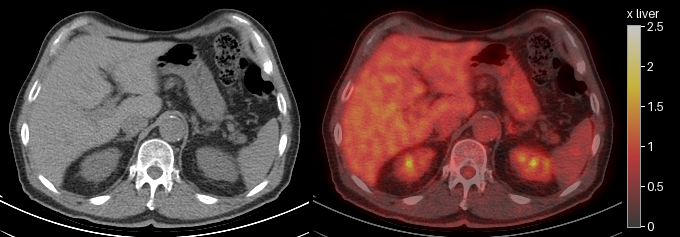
FDG PET/CT, axial slice; left: CT; right: fused PET/CT.
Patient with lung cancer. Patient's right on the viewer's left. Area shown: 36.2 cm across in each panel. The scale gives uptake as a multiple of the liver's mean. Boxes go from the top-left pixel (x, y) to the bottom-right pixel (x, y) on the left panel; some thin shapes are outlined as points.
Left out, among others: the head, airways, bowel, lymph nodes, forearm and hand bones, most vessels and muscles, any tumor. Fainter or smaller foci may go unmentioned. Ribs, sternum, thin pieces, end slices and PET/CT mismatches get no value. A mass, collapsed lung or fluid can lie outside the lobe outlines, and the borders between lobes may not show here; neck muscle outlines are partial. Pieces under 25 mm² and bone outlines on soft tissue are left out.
Abdominal level.
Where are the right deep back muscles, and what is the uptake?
At (101, 186) to (147, 214); mean uptake 0.3 times the liver's.
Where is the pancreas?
At (231, 132) to (245, 142).
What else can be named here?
Right adrenal gland: (117, 134) to (133, 141)
Stomach: (153, 42) to (225, 122); mean uptake 0.7 times the liver's
Left ribs: (277, 94) to (285, 112) and (279, 135) to (286, 153) and (173, 170) to (180, 182) and (248, 182) to (266, 195) and (197, 195) to (217, 202)
Left adrenal gland: (193, 125) to (205, 133)
Spleen: (237, 119) to (278, 187); mean uptake 0.6 times the liver's
Vertebra: (136, 139) to (173, 209); mean uptake 0.6 times the liver's
Right ribs: (29, 81) to (39, 100) and (22, 124) to (27, 144) and (130, 166) to (136, 178) and (39, 176) to (55, 191) and (90, 196) to (109, 203)
Left kidney: (197, 147) to (236, 181); mean uptake 1.1 times the liver's
Liver: (29, 34) to (173, 186); mean uptake on this slice 1.0 times the whole liver's mean
Inferior vena cava: (121, 115) to (147, 135); mean uptake 0.8 times the liver's
Left deep back muscles: (156, 188) to (211, 216); mean uptake 0.3 times the liver's
Aorta: (158, 115) to (186, 141); mean uptake 0.7 times the liver's
Right kidney: (82, 148) to (119, 181); mean uptake 1.1 times the liver's
Portal and splenic vein: (91, 98) to (116, 115) and (228, 124) to (234, 132)